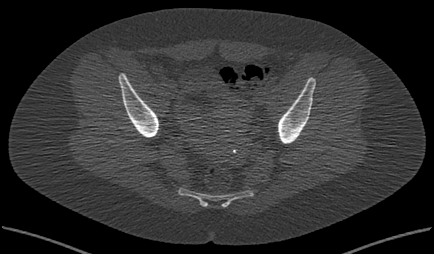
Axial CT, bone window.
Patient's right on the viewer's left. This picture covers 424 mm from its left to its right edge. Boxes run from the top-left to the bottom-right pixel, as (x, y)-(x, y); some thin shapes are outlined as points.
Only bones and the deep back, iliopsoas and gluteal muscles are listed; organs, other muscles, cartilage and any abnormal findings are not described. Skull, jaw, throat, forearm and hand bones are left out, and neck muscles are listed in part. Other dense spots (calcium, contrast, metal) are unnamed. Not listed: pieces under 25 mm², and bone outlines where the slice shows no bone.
Pelvis.
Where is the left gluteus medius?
At (299, 67)-(365, 157).
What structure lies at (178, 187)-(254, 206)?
Sacrum.
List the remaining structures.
Right ilium: (118, 73)-(158, 137)
Left ilium: (278, 76)-(315, 143)
Right gluteus medius: (72, 67)-(120, 146) and (127, 147)-(140, 157)
Right gluteus minimus: outline (101, 69) (109, 70) (114, 76) (121, 108) (134, 134) (116, 125) (102, 91)
Left gluteus maximus: outline (352, 133) (360, 136) (363, 143) (363, 152) (357, 162) (328, 179) (295, 192) (277, 205) (269, 208) (255, 205) (259, 193) (285, 170) (320, 160)
Left gluteus minimus: (310, 75)-(332, 131)
Left iliopsoas: (264, 55)-(319, 114)
Right iliopsoas: (117, 55)-(168, 112)
Right gluteus maximus: outline (82, 127) (99, 146) (128, 163) (154, 172) (175, 190) (180, 205) (177, 208) (161, 205) (87, 168) (75, 152) (75, 133)